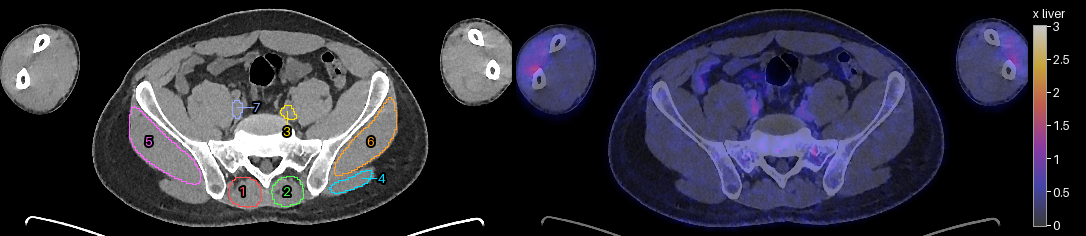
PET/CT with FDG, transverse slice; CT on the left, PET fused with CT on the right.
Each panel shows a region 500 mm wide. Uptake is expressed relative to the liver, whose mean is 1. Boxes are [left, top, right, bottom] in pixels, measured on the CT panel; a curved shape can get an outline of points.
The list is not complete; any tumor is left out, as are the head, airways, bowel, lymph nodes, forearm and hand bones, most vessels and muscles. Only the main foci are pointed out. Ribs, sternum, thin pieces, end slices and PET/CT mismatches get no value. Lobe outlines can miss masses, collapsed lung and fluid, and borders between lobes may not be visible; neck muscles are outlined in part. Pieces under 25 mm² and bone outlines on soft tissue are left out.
The slice passes through the pelvis.
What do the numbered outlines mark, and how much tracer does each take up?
1: right deep back muscles, mean uptake 0.3 times the liver's
2: left deep back muscles, mean uptake 0.3 times the liver's
3: left iliac vein
4: left gluteus maximus, mean uptake 0.2 times the liver's
5: right gluteus medius, mean uptake 0.2 times the liver's
6: left gluteus medius, mean uptake 0.2 times the liver's
7: right iliac vein
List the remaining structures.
Right iliac artery: [231, 90, 239, 99]
Right gluteus maximus: [157, 179, 203, 201]; mean uptake 0.2 times the liver's
Left iliopsoas: [291, 80, 367, 135]; mean uptake 0.2 times the liver's
Right iliopsoas: [157, 83, 231, 138]; mean uptake 0.2 times the liver's
Left ilium: outline 376,70 386,73 389,79 383,103 341,145 320,194 310,194 307,176 321,152 322,142 337,138 358,120 367,104 371,78; mean uptake 0.4 times the liver's
Right ilium: outline 143,81 149,82 158,108 179,132 192,141 206,142 225,179 223,197 213,198 207,192 201,168 192,153 141,108 135,89; mean uptake 0.4 times the liver's
Sacrum: [209, 127, 321, 187]; mean uptake 0.5 times the liver's